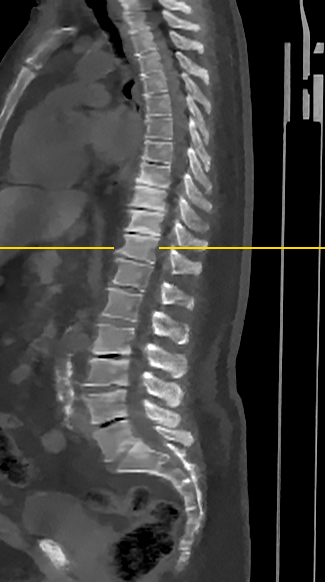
The yellow line on this side view shows where the following axial slice lies.
The line crosses the T11 vertebral body.
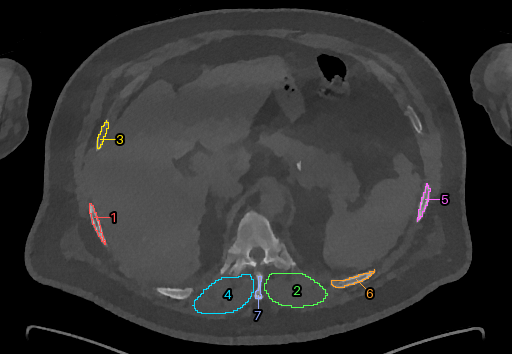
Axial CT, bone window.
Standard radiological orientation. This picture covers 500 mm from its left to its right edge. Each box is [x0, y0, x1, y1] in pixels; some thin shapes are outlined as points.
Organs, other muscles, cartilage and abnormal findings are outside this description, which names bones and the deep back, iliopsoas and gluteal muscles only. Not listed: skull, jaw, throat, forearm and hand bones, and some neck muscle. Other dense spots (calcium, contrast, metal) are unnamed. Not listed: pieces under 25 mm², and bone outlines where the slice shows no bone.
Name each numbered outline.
1: right 9th rib
2: left deep back muscles
3: right 8th rib
4: right deep back muscles
5: left 9th rib
6: left 10th rib
7: T10 vertebra
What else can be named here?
T11 vertebra: [229, 210, 289, 275]
Left 8th rib: [406, 106, 420, 131]
Left 11th rib: [280, 246, 296, 267]
Right 10th rib: [155, 288, 191, 298]
Right 11th rib: [219, 252, 233, 274]